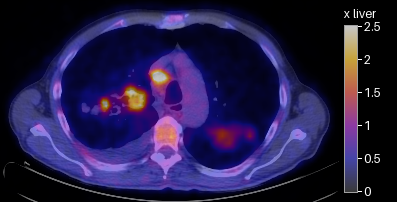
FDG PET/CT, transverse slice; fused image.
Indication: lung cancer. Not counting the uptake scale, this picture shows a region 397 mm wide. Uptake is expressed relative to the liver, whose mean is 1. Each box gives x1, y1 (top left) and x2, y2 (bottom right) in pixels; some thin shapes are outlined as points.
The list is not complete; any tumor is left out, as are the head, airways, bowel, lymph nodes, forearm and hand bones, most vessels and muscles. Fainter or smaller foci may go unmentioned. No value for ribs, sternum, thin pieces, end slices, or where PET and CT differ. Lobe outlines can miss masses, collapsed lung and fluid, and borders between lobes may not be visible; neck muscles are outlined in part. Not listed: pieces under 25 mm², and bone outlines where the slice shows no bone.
The slice passes through the chest.
| Structure | Location | Uptake |
|---|---|---|
| lower lobe of the left lung | x1=184 y1=134 x2=249 y2=168 | about 0.3 x liver |
| lower lobe of the right lung | x1=88 y1=133 x2=142 y2=149 | - |
| upper lobe of the left lung | x1=175 y1=24 x2=278 y2=153 | about 0.3 x liver away from the focus |
| upper lobe of the right lung | x1=61 y1=26 x2=174 y2=146 | about 0.3 x liver |
| aorta | x1=183 y1=69 x2=208 y2=127 | about 0.7 x liver |
| left paraspinal muscles | x1=170 y1=163 x2=195 y2=180 | about 0.5 x liver |
| right paraspinal muscles | x1=136 y1=161 x2=161 y2=178 | about 0.5 x liver |
| left scapula | outline 295,129 303,132 305,134 304,137 302,139 291,139 275,160 256,169 247,178 246,176 254,168 267,163 280,152 291,132 | - |
| right scapula | outline 36,125 41,125 44,128 60,152 68,158 80,162 91,173 89,175 86,174 79,164 62,156 45,135 35,135 31,128 | - |
| sternum | x1=161 y1=15 x2=187 y2=29 | - |
| vertebrae (parts of two levels) | x1=158 y1=116 x2=177 y2=125 and x1=154 y1=123 x2=179 y2=150 and x1=151 y1=153 x2=180 y2=173 | about 1.4 x liver |
| right ribs | x1=61 y1=50 x2=75 y2=69 and x1=54 y1=83 x2=60 y2=98 and x1=58 y1=113 x2=69 y2=137 and x1=139 y1=158 x2=146 y2=162 and x1=95 y1=162 x2=131 y2=171 | - |
| left ribs | x1=262 y1=46 x2=277 y2=68 and x1=280 y1=87 x2=285 y2=107 and x1=265 y1=123 x2=276 y2=144 and x1=197 y1=163 x2=248 y2=175 | - |
There is a focus of increased uptake in the chest, near the midline, next to the upper lobe of the right lung (peak above the display maximum of 2.5 x liver), at x1=149 y1=69 x2=170 y2=86. There is a focus of increased uptake in the chest, right of the midline (peak above the display maximum of 2.5 x liver), at x1=100 y1=98 x2=110 y2=110. Focal uptake in the right lung field, in or next to the upper lobe of the right lung, at x1=124 y1=85 x2=146 y2=111: peak above the display maximum of 2.5 x liver. A focus of increased uptake lies at the edge of the upper lobe of the left lung, at x1=218 y1=130 x2=227 y2=139; up to 1.6 x liver.